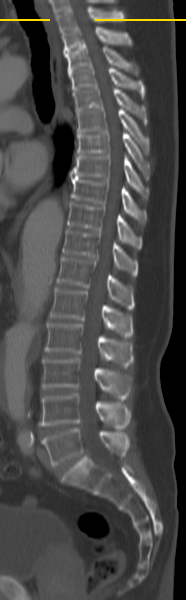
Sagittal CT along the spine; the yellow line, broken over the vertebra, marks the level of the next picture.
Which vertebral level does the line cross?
The line runs through the body of T1.
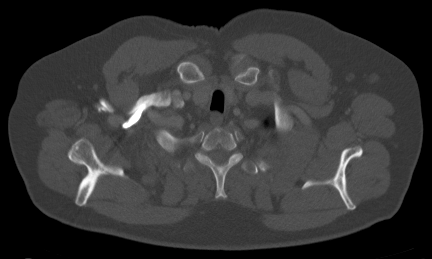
Transverse CT slice, bone window.
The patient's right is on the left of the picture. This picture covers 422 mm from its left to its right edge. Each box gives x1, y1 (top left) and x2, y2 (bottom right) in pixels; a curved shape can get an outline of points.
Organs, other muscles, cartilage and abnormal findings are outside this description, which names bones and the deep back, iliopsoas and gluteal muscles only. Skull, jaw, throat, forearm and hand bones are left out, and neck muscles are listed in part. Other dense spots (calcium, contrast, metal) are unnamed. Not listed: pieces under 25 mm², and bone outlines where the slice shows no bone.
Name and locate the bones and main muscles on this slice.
Labeled structures:
T1: outline 195,152 201,152 220,166 225,165 231,157 241,154 242,158 225,172 222,186 224,198 215,198 217,182 214,172 207,164 195,158 and x1=202 y1=128 x2=236 y2=150
Part of T2: x1=242 y1=160 x2=256 y2=173 and x1=185 y1=162 x2=191 y2=170
Left rib 1: x1=274 y1=102 x2=291 y2=131
Left rib 2: x1=255 y1=159 x2=269 y2=170
Right rib 1: x1=157 y1=131 x2=179 y2=151
Sternum: x1=234 y1=54 x2=245 y2=63
Left clavicle: x1=235 y1=66 x2=259 y2=85
Right clavicle: x1=177 y1=61 x2=203 y2=83
Left scapula: outline 355,146 359,146 362,153 350,160 345,169 346,190 354,208 348,209 330,185 302,189 309,180 324,181 332,177 342,151
Right scapula: outline 80,139 92,145 104,164 120,167 125,175 101,178 83,205 76,203 76,196 86,168 68,157 71,146
Left paraspinal muscles: x1=226 y1=169 x2=253 y2=198
Right paraspinal muscles: x1=186 y1=168 x2=213 y2=196